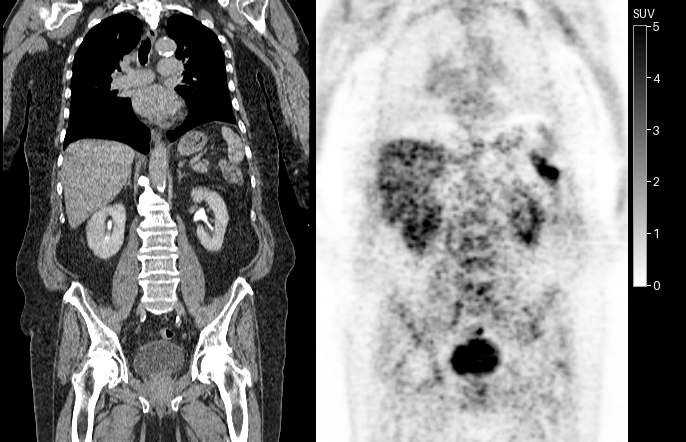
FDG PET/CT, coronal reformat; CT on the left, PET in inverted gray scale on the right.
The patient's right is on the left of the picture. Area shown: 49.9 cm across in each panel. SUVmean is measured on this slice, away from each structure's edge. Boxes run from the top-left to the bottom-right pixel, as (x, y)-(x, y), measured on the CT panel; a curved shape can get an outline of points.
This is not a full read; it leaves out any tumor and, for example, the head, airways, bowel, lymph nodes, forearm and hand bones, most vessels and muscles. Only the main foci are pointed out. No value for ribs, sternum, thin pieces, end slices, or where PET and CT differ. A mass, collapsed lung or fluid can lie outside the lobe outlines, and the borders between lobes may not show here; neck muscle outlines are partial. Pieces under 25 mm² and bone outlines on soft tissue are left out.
The plane lies in the middle of the trunk.
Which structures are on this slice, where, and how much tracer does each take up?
Left adrenal gland: (177, 169)-(184, 181). The right adrenal gland is at (124, 169)-(131, 188). Urinary bladder (133, 343)-(182, 374): peak over SUV 5, where the scale ends. Left kidney (190, 185)-(228, 250): SUVmean about 3.4. The right kidney is at (86, 202)-(125, 257), SUVmean about 3.5. Liver (61, 140)-(134, 227): SUVmean about 3.0 away from the foci. Left lower lobe (167, 94)-(234, 141): SUVmean about 0.4. Right lower lobe (63, 97)-(149, 153): SUVmean about 0.6. Right middle lobe, (71, 81)-(119, 100), SUVmean about 0.6. Left upper lobe (165, 13)-(228, 106): SUVmean about 0.5. Right upper lobe (71, 13)-(142, 83): SUVmean about 0.5. Pancreas, (191, 161)-(207, 171), SUVmean about 1.1. Spleen: (221, 127)-(243, 166). Stomach (177, 131)-(206, 154): SUVmean about 1.7. Left atrium, (132, 84)-(175, 121), SUVmean about 1.8. Aorta (149, 142)-(166, 190) and (155, 39)-(175, 51): SUVmean about 1.7. The left iliac vein is at (175, 302)-(184, 316). Right iliac vein at (136, 303)-(142, 314). Portal and splenic vein: (190, 155)-(201, 164). Pulmonary artery, (116, 69)-(152, 87) and (158, 60)-(177, 76), SUVmean about 1.7. The left gluteus medius is at (238, 296)-(253, 359), SUVmean about 1.2. Right gluteus medius, (57, 307)-(76, 370), SUVmean about 1.2. Left gluteus minimus, (227, 311)-(243, 360), SUVmean about 1.0. Right gluteus minimus, (73, 311)-(89, 366), SUVmean about 1.1. The left iliopsoas is at outline (177, 217) (179, 217) (184, 228) (185, 239) (189, 243) (201, 270) (201, 278) (203, 279) (201, 302) (206, 305) (214, 296) (224, 290) (229, 290) (229, 301) (217, 313) (217, 316) (206, 325) (197, 323) (181, 291) (182, 272) (178, 259) (180, 247) (176, 239) (179, 229), SUVmean about 1.5. Right iliopsoas outline (134, 219) (135, 237) (138, 242) (137, 252) (135, 253) (138, 260) (138, 272) (135, 277) (137, 286) (128, 310) (115, 330) (110, 329) (97, 316) (90, 304) (90, 300) (100, 305) (112, 305) (115, 302) (113, 281) (115, 280) (122, 249) (127, 242) (129, 227): SUVmean about 1.8. The left ilium and acetabulum are at outline (236, 277) (243, 277) (252, 293) (251, 295) (246, 293) (236, 303) (229, 315) (224, 340) (231, 348) (231, 351) (226, 357) (210, 355) (206, 359) (200, 360) (196, 368) (200, 373) (203, 373) (201, 375) (205, 376) (205, 381) (192, 379) (191, 367) (197, 343) (199, 342) (200, 331) (218, 316) (218, 313) (229, 301) (232, 285), SUVmean about 1.7. Left inferior pubic (ischiopubic) ramus at (171, 395)-(181, 411). The right ilium and acetabulum are at outline (73, 281) (78, 281) (81, 285) (84, 297) (96, 316) (110, 330) (114, 331) (121, 355) (125, 361) (126, 383) (125, 381) (118, 381) (117, 378) (121, 375) (120, 369) (116, 368) (109, 360) (91, 359) (89, 348) (92, 341) (88, 322) (75, 304) (63, 299) (66, 290), SUVmean about 1.7. Right inferior pubic (ischiopubic) ramus at (139, 397)-(148, 411). Sacrum: (146, 307)-(171, 314). The left femur is at (200, 352)-(250, 441), SUVmean about 1.1. The right femur is at (71, 356)-(117, 441), SUVmean about 1.1. Left humerus, (236, 0)-(267, 33), SUVmean about 0.9. Right humerus at (40, 7)-(48, 20). Left scapula at (219, 0)-(228, 6). Right scapula, (44, 0)-(81, 29), SUVmean about 1.2. Vertebrae (parts of 9 levels), (149, 0)-(153, 1) and (136, 2)-(159, 23) and (148, 22)-(156, 27) and (139, 176)-(147, 186) and (138, 185)-(164, 205) and (138, 204)-(174, 226) and (136, 228)-(176, 250) and (138, 255)-(177, 276) and (140, 279)-(178, 301), SUVmean about 2.7. The right ribs are at (113, 4)-(131, 12) and (88, 19)-(99, 27) and (76, 37)-(81, 46) and (68, 56)-(73, 63) and (66, 71)-(71, 78) and (65, 90)-(69, 96) and (63, 109)-(67, 117) and (60, 129)-(64, 141) and (58, 155)-(61, 166) and (57, 182)-(61, 192) and (60, 214)-(64, 222). Left ribs at (168, 6)-(190, 14) and (202, 21)-(212, 27) and (218, 36)-(224, 42) and (225, 51)-(229, 57) and (226, 64)-(231, 72) and (229, 81)-(234, 91) and (232, 99)-(237, 109) and (238, 120)-(245, 132) and (246, 146)-(250, 156) and (251, 174)-(254, 186) and (251, 210)-(254, 220).
On PET there is increased uptake at (197, 212)-(202, 218), (202, 230)-(215, 242) and (214, 208)-(223, 227), in or next to the left kidney (highest among them: peak over SUV 5, where the scale ends). Increased uptake in or close to the right kidney lies at (88, 219)-(109, 246), (93, 199)-(101, 207) and (104, 214)-(120, 235); highest among them: peak over SUV 5, where the scale ends.
Focal uptake in the liver, at (94, 154)-(99, 158): peak over SUV 5, where the scale ends. There is a focus of increased uptake in the liver (peak over SUV 5, where the scale ends), at (76, 152)-(87, 158). Focal uptake in the liver, at (88, 161)-(94, 164): peak over SUV 5, where the scale ends. Focal uptake in the liver, at (95, 144)-(101, 151): peak SUV 4.7 in this picture. A focus of increased uptake lies in the liver, at (105, 146)-(112, 149); peak SUV 4.7 in this picture. A focus of increased uptake lies over the liver, at (83, 202)-(89, 211); peak SUV 4.6 in this picture.
There is increased uptake at (219, 159)-(242, 181) and (160, 328)-(165, 334) (brightest of these: peak over SUV 5, where the scale ends).